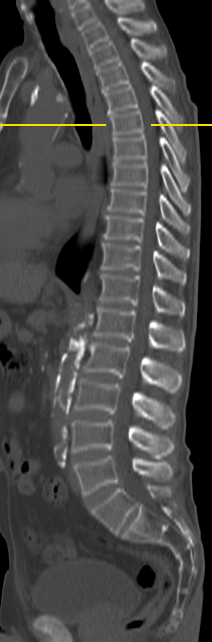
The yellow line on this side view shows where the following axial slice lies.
Level: T6.
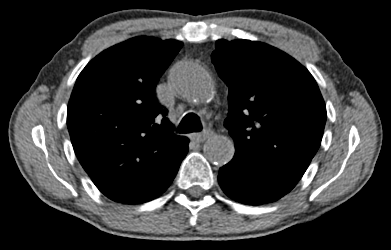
Transverse CT slice, soft-tissue window.
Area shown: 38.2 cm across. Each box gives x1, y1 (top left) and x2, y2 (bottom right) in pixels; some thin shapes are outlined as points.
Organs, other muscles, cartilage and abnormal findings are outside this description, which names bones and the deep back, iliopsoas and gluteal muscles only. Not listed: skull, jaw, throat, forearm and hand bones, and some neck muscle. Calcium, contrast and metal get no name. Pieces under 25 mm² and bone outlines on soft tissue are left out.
Labeled structures:
Part of T5: x1=190 y1=215 x2=195 y2=225
T6: x1=178 y1=153 x2=212 y2=189 and x1=175 y1=197 x2=214 y2=212
Left rib 3: x1=307 y1=64 x2=325 y2=86
Left rib 4: x1=326 y1=101 x2=334 y2=122
Left rib 5: x1=321 y1=132 x2=329 y2=149
Left rib 6: x1=303 y1=164 x2=316 y2=188
Left rib 7: x1=216 y1=195 x2=274 y2=213
Right rib 3: x1=67 y1=58 x2=88 y2=85
Right rib 4: x1=58 y1=104 x2=66 y2=128
Right rib 5: x1=64 y1=141 x2=74 y2=165
Right rib 6: x1=83 y1=180 x2=100 y2=202
Right rib 7: x1=143 y1=192 x2=173 y2=210
Sternum: x1=180 y1=22 x2=212 y2=41
Left scapula: outline 353,126 359,140 347,158 342,171 310,199 315,190 340,170 348,152 349,132
Right scapula: outline 38,125 43,129 50,166 58,177 72,187 75,194 53,174 45,153 35,144 32,130
Left paraspinal muscles: x1=200 y1=207 x2=235 y2=228
Right paraspinal muscles: x1=153 y1=204 x2=188 y2=226